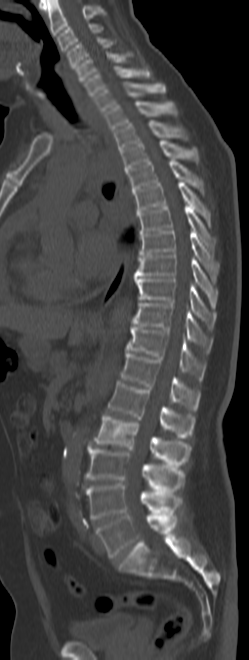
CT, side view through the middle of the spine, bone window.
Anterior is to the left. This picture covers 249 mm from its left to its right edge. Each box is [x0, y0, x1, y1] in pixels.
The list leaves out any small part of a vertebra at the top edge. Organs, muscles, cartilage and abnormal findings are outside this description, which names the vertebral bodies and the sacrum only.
The vertebral bodies shown are:
- C2: [45, 0, 66, 35] (only partly shown)
- C3: [59, 30, 74, 46]
- C4: [67, 46, 86, 64]
- C5: [77, 61, 94, 79]
- C6: [86, 75, 103, 93]
- C7: [97, 92, 112, 108]
- T1: [105, 108, 125, 126]
- T2: [115, 127, 138, 146]
- T3: [122, 147, 146, 165]
- T4: [128, 165, 155, 188]
- T5: [135, 186, 164, 209]
- T6: [140, 210, 172, 230]
- T7: [143, 231, 175, 252]
- T8: [142, 255, 176, 275]
- T9: [139, 279, 176, 299]
- T10: [137, 303, 172, 327]
- T11: [130, 329, 169, 356]
- T12: [123, 354, 160, 385]
- L1: [110, 383, 147, 416]
- L2: [98, 417, 138, 446]
- L3: [89, 450, 127, 479]
- L4: [88, 485, 125, 518]
- L5: [100, 516, 135, 554]
- Sacrum and coccyx: [119, 534, 220, 641]